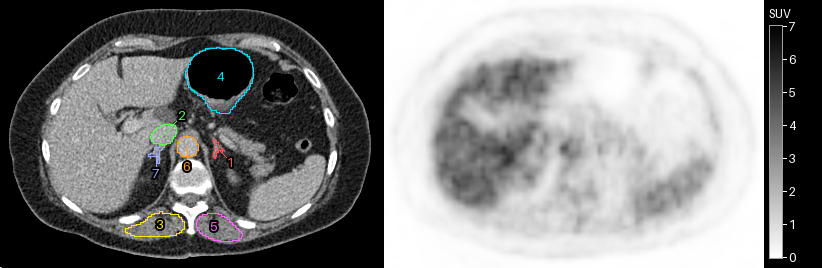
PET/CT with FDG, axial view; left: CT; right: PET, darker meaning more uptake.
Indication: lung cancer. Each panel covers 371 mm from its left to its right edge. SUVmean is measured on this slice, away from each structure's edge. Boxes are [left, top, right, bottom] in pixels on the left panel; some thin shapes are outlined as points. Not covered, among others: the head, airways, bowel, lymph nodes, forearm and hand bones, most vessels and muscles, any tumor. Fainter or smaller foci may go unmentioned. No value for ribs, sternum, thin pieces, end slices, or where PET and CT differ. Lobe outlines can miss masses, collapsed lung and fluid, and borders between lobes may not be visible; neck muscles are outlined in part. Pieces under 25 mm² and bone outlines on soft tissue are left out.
The slice passes through the abdomen.
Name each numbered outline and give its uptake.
1: left adrenal gland
2: inferior vena cava, SUVmean 2.4
3: right deep back muscles, SUVmean 1.1
4: stomach, SUVmean 0.2
5: left deep back muscles, SUVmean 1.1
6: aorta, SUVmean 3.2
7: right adrenal gland
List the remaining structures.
Left kidney: [230, 171, 235, 179]
Liver: [50, 56, 190, 213]; SUVmean 3.6
Pancreas: outline 220,128 229,128 243,139 264,145 264,150 258,155 265,164 273,164 273,169 266,175 253,173 251,168 256,160 243,152 232,139 222,135; SUVmean 1.7
Spleen: [247, 154, 324, 220]; SUVmean 2.7
Portal and splenic vein: [122, 117, 141, 133] and [220, 136, 246, 155]
Vertebrae (parts of two levels): [177, 160, 199, 167] and [173, 180, 210, 193] and outline 200,204 206,205 207,209 193,217 193,232 190,233 188,232 190,224 187,216 174,210 174,207 182,205 183,207 192,208
Right ribs: [73, 65, 89, 79] and [51, 99, 59, 113] and [43, 142, 49, 161] and [63, 197, 81, 212] and [120, 216, 139, 223]
Left ribs: [305, 70, 319, 87] and [325, 108, 333, 126] and [328, 151, 336, 173] and [291, 204, 309, 216] and [237, 221, 253, 227]